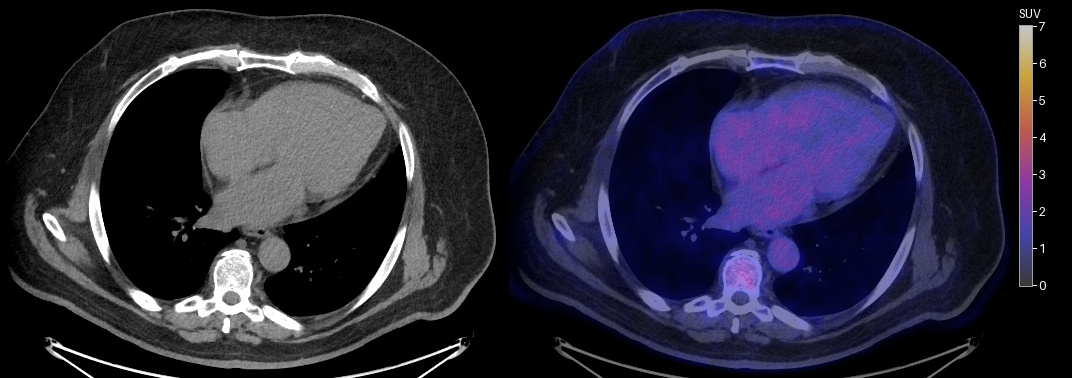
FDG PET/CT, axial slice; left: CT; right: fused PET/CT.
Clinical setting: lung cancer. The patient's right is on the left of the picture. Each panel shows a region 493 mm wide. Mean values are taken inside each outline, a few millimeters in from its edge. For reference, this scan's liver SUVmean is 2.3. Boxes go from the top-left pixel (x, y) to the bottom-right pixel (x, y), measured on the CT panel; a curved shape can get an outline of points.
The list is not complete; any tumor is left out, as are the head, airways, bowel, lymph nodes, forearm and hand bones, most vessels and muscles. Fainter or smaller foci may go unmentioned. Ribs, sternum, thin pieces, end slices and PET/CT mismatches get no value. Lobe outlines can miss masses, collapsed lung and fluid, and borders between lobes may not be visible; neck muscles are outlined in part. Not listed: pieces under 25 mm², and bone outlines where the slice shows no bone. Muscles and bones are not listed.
Thoracic level.
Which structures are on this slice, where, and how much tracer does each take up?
[{"structure": "lower lobe of the left lung", "location": "(266, 204) to (402, 317)", "uptake": "mean SUV 0.6, well below the liver"}, {"structure": "lower lobe of the right lung", "location": "(101, 179) to (237, 300)", "uptake": "mean SUV 0.6, well below the liver"}, {"structure": "middle lobe of the right lung", "location": "(101, 70) to (228, 192)", "uptake": "mean SUV 0.5, well below the liver"}, {"structure": "upper lobe of the left lung", "location": "(334, 148) to (405, 209)", "uptake": "mean SUV 0.5, well below the liver"}, {"structure": "heart muscle", "location": "outline (353, 103) (380, 113) (385, 123) (383, 133) (356, 178) (346, 188) (329, 198) (306, 200) (304, 194) (330, 181) (351, 163) (374, 134) (377, 120) (366, 114) (334, 118) (278, 162) (272, 158) (272, 148) (310, 116)", "uptake": "mean SUV 1.4, below the liver"}, {"structure": "left atrium", "location": "(219, 168) to (301, 223)", "uptake": "mean SUV 1.9, below the liver"}, {"structure": "right atrium", "location": "(200, 105) to (267, 179)", "uptake": "mean SUV 1.9, below the liver"}, {"structure": "left ventricle", "location": "(278, 115) to (377, 194)", "uptake": "mean SUV 1.7, below the liver"}, {"structure": "right ventricle", "location": "(245, 82) to (354, 149)", "uptake": "mean SUV 1.7, below the liver"}, {"structure": "aorta", "location": "(258, 236) to (290, 272)", "uptake": "mean SUV 1.8, below the liver"}]